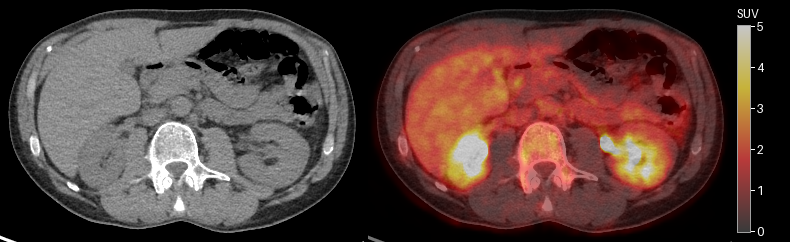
PET/CT with FDG, axial slice; CT on the left, PET fused with CT on the right.
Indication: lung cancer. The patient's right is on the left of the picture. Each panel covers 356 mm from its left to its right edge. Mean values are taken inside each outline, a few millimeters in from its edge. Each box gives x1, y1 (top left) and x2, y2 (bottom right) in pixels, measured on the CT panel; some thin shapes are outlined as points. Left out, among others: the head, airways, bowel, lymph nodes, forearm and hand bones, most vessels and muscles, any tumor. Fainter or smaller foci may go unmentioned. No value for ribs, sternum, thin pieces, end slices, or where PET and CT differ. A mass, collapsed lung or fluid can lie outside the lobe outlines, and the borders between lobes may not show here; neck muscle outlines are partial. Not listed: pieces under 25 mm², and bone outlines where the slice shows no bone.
Abdominal level.
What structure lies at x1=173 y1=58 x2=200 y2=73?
Stomach.
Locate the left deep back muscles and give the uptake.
At x1=187 y1=182 x2=253 y2=221; SUVmean 0.6.
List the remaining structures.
Right psoas: x1=126 y1=131 x2=145 y2=175; SUVmean 0.6
Right ribs: x1=30 y1=138 x2=39 y2=155 and x1=68 y1=183 x2=77 y2=190
Liver: x1=38 y1=23 x2=220 y2=176; SUVmean 1.9
Left rib: x1=324 y1=148 x2=332 y2=153
Gallbladder: x1=121 y1=60 x2=134 y2=73
Right kidney: x1=79 y1=126 x2=122 y2=185; above SUV 5, the top of the scale
Left kidney: x1=238 y1=123 x2=308 y2=184; SUVmean 2.9, above the liver
Pancreas: x1=149 y1=68 x2=197 y2=102; SUVmean 1.5, below the liver
Vertebrae (parts of two levels): x1=148 y1=123 x2=228 y2=192 and x1=163 y1=178 x2=171 y2=187 and x1=186 y1=178 x2=192 y2=185 and x1=175 y1=199 x2=182 y2=209; SUVmean 2.3
Left psoas: x1=202 y1=129 x2=234 y2=170; SUVmean 0.7
Inferior vena cava: x1=143 y1=106 x2=165 y2=124; SUVmean 1.7, similar to the liver
Right deep back muscles: x1=105 y1=186 x2=173 y2=221; SUVmean 0.6
Aorta: x1=170 y1=97 x2=191 y2=116; SUVmean 2.0, similar to the liver
Increased uptake in or close to the left kidney lies at x1=232 y1=135 x2=286 y2=179; peak above SUV 5, the top of the scale. Increased uptake in or close to the right kidney lies at x1=83 y1=133 x2=119 y2=177; peak above SUV 5, the top of the scale.